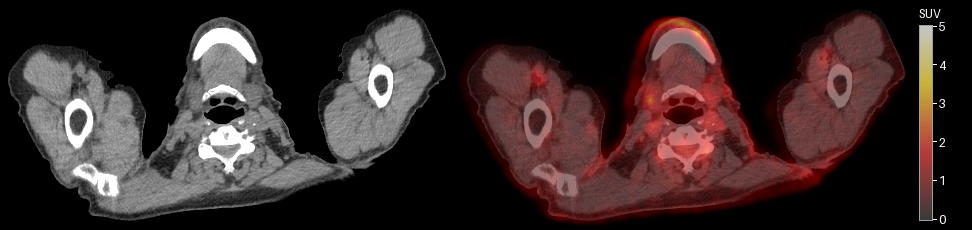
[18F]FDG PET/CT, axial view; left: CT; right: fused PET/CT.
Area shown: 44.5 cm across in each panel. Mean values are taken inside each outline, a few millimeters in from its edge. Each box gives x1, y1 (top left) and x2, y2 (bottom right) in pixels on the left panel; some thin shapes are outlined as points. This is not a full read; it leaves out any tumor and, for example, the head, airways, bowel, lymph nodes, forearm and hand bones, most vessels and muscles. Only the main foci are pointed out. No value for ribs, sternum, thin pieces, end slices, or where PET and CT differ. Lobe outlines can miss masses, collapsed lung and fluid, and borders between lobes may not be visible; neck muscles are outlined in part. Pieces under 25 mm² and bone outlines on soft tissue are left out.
Level of the middle cervical spine.
Outlined structures:
- Left deep back muscles (part): x1=240 y1=169 x2=246 y2=175
- Right clavicle: x1=98 y1=174 x2=118 y2=195
- Left humerus: x1=369 y1=63 x2=392 y2=107; SUVmean about 0.5
- Right humerus: x1=65 y1=98 x2=91 y2=147; SUVmean about 0.5
- Right scapula: x1=73 y1=165 x2=100 y2=184
- Cervical vertebrae (parts of two levels): outline 221,127 232,127 239,133 246,131 241,135 243,139 252,137 253,150 238,154 228,172 218,157 201,157 199,154 200,151 212,150 229,158 241,147 238,142 211,144 209,137 202,141 203,137 and x1=199 y1=143 x2=210 y2=150; SUVmean about 1.1